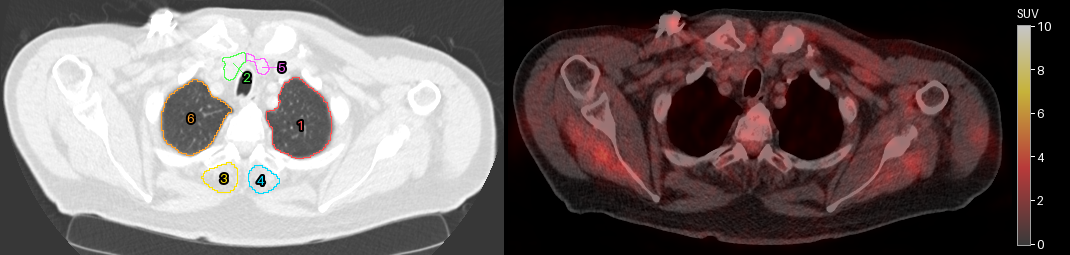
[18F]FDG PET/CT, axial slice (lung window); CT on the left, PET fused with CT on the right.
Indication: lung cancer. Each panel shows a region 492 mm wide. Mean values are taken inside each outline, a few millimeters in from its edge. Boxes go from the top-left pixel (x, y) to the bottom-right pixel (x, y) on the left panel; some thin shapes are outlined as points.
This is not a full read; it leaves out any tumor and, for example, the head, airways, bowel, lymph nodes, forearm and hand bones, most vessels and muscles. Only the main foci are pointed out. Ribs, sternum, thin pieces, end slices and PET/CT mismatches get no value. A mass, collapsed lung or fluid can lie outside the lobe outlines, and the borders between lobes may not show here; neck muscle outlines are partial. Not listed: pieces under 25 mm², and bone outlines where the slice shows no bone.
Level of the thoracic inlet.
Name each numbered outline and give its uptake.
1: left upper lobe, SUVmean about 0.5
2: right thyroid lobe
3: right deep back muscles, SUVmean about 0.8
4: left deep back muscles, SUVmean about 0.7
5: left thyroid lobe
6: right upper lobe, SUVmean about 0.5
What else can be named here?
Left clavicle: (265, 26) to (295, 52); SUVmean about 1.9
Right clavicle: (195, 21) to (236, 50); SUVmean about 1.9
Left humerus: (408, 80) to (439, 114); SUVmean about 0.9
Right humerus: (53, 55) to (91, 105); SUVmean about 0.8
Left scapula: outline (401, 124) (408, 135) (396, 151) (378, 159) (356, 187) (321, 211) (320, 206) (364, 176) (379, 143); SUVmean about 1.4
Right scapula: outline (95, 92) (106, 120) (110, 152) (138, 188) (150, 197) (148, 201) (115, 165) (104, 141) (73, 112) (74, 106); SUVmean about 1.1
Vertebrae (parts of three levels): (248, 104) to (257, 109) and (228, 107) to (263, 140) and (206, 144) to (239, 167) and (252, 145) to (282, 172); SUVmean about 1.9
Right ribs: (178, 62) to (202, 83) and (146, 94) to (162, 123) and outline (218, 146) (220, 147) (206, 160) (192, 161) (182, 166) (166, 163) (158, 155) (157, 150) (177, 154) (181, 158) (193, 158) (203, 151)
Left ribs: (301, 71) to (320, 89) and (331, 97) to (347, 123) and outline (340, 145) (342, 147) (339, 152) (330, 161) (307, 169) (284, 165) (269, 151) (294, 161) (307, 161)
There is a focus of increased uptake at the level of the lower neck or upper chest, 15 cm right of the midline (peak SUV 3.9 in this picture), at (88, 147) to (101, 161).